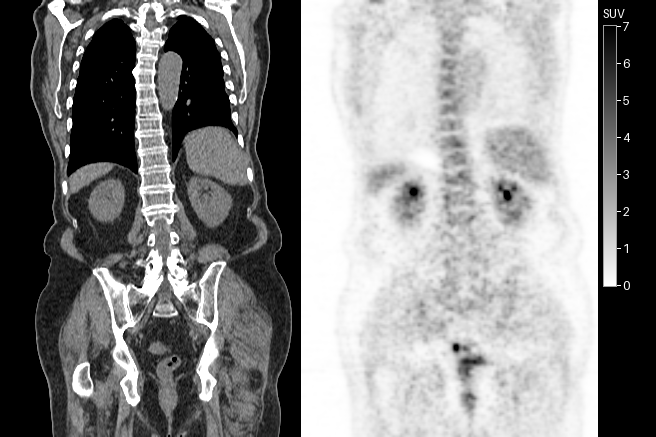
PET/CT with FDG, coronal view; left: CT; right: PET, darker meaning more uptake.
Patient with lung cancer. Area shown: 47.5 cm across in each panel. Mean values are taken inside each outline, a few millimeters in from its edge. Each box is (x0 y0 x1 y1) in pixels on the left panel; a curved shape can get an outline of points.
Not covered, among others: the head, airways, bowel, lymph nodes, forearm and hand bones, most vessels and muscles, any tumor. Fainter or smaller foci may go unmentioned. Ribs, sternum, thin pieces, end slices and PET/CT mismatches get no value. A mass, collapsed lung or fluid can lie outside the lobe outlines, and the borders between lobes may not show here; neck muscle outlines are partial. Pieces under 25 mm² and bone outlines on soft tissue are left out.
The plane lies in the back part of the trunk.
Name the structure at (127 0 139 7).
Right deep back muscles.
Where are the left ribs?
At (171 9 186 16) and (192 15 207 27) and (162 26 166 33) and (215 38 221 46) and (221 51 226 59) and (223 66 228 74) and (226 81 233 89) and (229 96 235 104) and (232 113 236 125) and (238 135 242 147) and (248 167 251 179).
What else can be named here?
Left gluteus maximus: (234 330 268 380) and (229 392 255 436); SUVmean 1.0
Right clavicle: (71 0 77 3)
Spleen: (184 128 247 185); SUVmean 2.3
Left psoas: (178 206 194 239); SUVmean 1.1
Left upper lobe: (166 15 217 55); SUVmean 0.6
Right femur: (72 362 92 397); SUVmean 0.4
Right kidney: (88 178 123 220); SUVmean 3.4
Left gluteus medius: (218 270 267 337); SUVmean 0.9
Vertebrae (parts of 17 levels): (166 0 174 5) and (152 2 162 12) and (138 4 148 14) and (126 8 144 22) and (156 8 170 22) and (138 23 161 42) and (138 43 158 57) and (133 56 155 72) and (132 71 153 85) and (136 86 156 102) and (136 101 160 117) and (136 116 162 132) and (136 133 165 151) and (138 150 169 170) and (140 169 172 188) and (140 189 175 211) and (143 210 174 224) and (170 233 178 243) and (147 234 153 245) and (166 248 186 278) and (136 249 161 278) and outline 147,266 149,268 149,275 152,279 155,279 156,281 160,276 162,276 156,288 152,288 149,282 151,278 150,277 144,278 and (184 270 186 277) and (168 274 184 288); SUVmean 2.7
Liver: (69 163 112 192); SUVmean 2.5
Right lower lobe: (67 62 137 173); SUVmean 0.5
Right scapula: outline 53,0 62,0 62,14 69,23 76,23 77,21 80,23 67,32 61,47 59,58 60,78 58,91 56,92 59,117 55,113 54,105 55,90 59,82 59,53 63,30 57,17 52,14 48,7; SUVmean 0.9
Right upper lobe: (81 19 134 72); SUVmean 0.6
Left lower lobe: (164 45 236 160); SUVmean 0.7
Right ribs: (103 8 125 20) and (131 23 137 31) and (85 30 92 38) and (137 38 139 42) and (77 47 82 55) and (73 62 78 70) and (70 79 76 89) and (66 98 71 108) and (67 118 71 130) and (65 144 68 157) and (62 180 66 192) and (73 219 76 226)
Left scapula: outline 204,0 234,0 234,3 231,4 231,23 234,33 242,45 244,58 245,97 242,102 239,99 243,87 243,69 229,24 223,14 214,8 206,7; SUVmean 1.4
Right ilium and ischium: outline 97,266 98,268 100,266 106,268 112,278 125,285 125,305 132,325 128,325 120,337 123,339 137,369 135,389 139,400 136,404 127,402 124,390 121,387 120,383 121,379 124,378 124,369 113,357 116,339 112,329 112,313 102,285 93,273 93,268; SUVmean 1.4
Sacrum: (126 285 155 323) and (174 283 200 320) and (152 302 176 316); SUVmean 1.8
Left kidney: (187 176 231 226); SUVmean 3.0
Left ilium: (199 261 225 333); SUVmean 1.7
Right gluteus medius: (63 276 108 359); SUVmean 1.0
Right psoas: (129 204 141 243); SUVmean 1.3
Aorta: (158 53 181 110); SUVmean 1.7
Left hip bone: (197 336 216 400); SUVmean 1.1
On PET there is increased uptake at (197 184 210 202) and (210 186 214 190), in or next to the left kidney (brightest of these: peak above SUV 7, the top of the scale). On PET there is increased uptake at (105 184 117 200), in or next to the right kidney (peak above SUV 7, the top of the scale).
There is increased uptake outside the named organs at (166 394 170 397) (peak SUV 4.8 in this picture). Uptake is also increased at (160 356 180 374), (152 343 158 352) and (162 347 164 350) (highest among them: peak above SUV 7, the top of the scale).